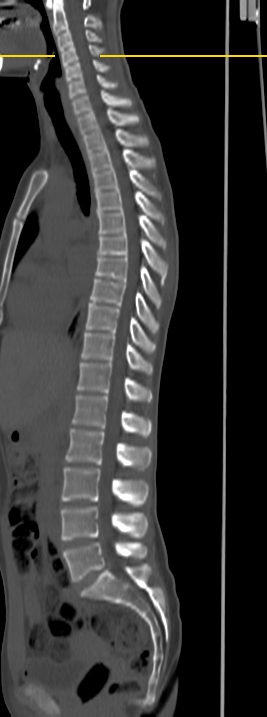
The yellow line on this side view shows where the following axial slice lies.
The slice is at C4.
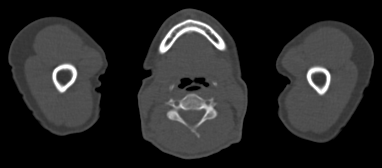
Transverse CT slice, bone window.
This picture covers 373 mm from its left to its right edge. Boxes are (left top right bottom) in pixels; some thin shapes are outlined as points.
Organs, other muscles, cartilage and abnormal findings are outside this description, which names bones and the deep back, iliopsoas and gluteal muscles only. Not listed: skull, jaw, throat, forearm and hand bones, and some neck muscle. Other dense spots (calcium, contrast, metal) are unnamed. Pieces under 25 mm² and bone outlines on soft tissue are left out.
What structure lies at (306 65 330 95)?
Left humerus.
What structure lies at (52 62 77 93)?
Right humerus.
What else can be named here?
C4: outline 188,94 196,94 208,105 208,99 216,103 213,106 216,116 197,126 199,136 187,125 168,116 174,108 166,102 173,99 174,104 179,105 178,100